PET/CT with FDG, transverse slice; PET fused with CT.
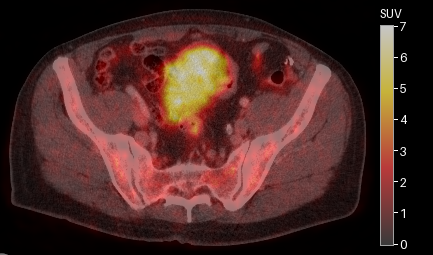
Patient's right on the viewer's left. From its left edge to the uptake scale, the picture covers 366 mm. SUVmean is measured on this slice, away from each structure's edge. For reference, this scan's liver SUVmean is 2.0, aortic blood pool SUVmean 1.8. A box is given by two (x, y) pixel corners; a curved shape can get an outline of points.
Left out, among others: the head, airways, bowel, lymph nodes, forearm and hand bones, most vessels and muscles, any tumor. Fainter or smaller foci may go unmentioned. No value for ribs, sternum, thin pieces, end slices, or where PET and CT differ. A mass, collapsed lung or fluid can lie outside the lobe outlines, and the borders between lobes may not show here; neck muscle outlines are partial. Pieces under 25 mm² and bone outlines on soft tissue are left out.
Pelvis.
Urinary bladder: (201, 49)-(211, 59). Left iliac artery at (239, 98)-(247, 106). Right iliac artery: (125, 86)-(146, 114). Left iliac vein at (235, 118)-(247, 134). Right iliac vein: (133, 109)-(144, 125). Left deep back muscles (196, 206)-(223, 220): SUVmean 0.7. Right deep back muscles, (150, 203)-(183, 220), SUVmean 0.9. The left gluteus maximus is at (241, 173)-(328, 220), SUVmean 0.8. The right gluteus maximus is at outline (44, 161) (100, 184) (123, 201) (127, 214) (111, 214) (53, 185) (42, 174), SUVmean 0.7. Left gluteus medius outline (336, 95) (344, 99) (344, 125) (340, 151) (334, 160) (291, 177) (274, 182) (268, 180) (282, 159) (324, 129): SUVmean 0.9. The right gluteus medius is at (33, 95)-(104, 175), SUVmean 0.8. The left gluteus minimus is at outline (327, 81) (334, 83) (337, 94) (320, 129) (306, 142) (289, 146) (312, 118) (319, 93), SUVmean 1.0. The right gluteus minimus is at outline (50, 75) (57, 79) (64, 111) (89, 143) (70, 134) (56, 120) (48, 92), SUVmean 0.8. The left iliopsoas is at (244, 69)-(312, 134), SUVmean 1.0. Right iliopsoas, (78, 76)-(132, 132), SUVmean 1.0. The left ilium is at outline (318, 64) (328, 67) (331, 72) (318, 93) (308, 123) (278, 150) (251, 197) (240, 208) (228, 209) (242, 191) (242, 166) (247, 147) (258, 136) (280, 129) (295, 114) (312, 85), SUVmean 1.8. The right ilium is at outline (58, 58) (67, 59) (86, 114) (104, 132) (126, 136) (132, 156) (132, 188) (143, 206) (141, 208) (135, 208) (122, 197) (111, 180) (101, 150) (68, 115) (61, 81) (53, 69), SUVmean 1.8. The sacrum is at (132, 143)-(246, 219), SUVmean 2.0.
Increased uptake in or close to the urinary bladder lies at (164, 48)-(225, 121); peak above SUV 7, the top of the scale.